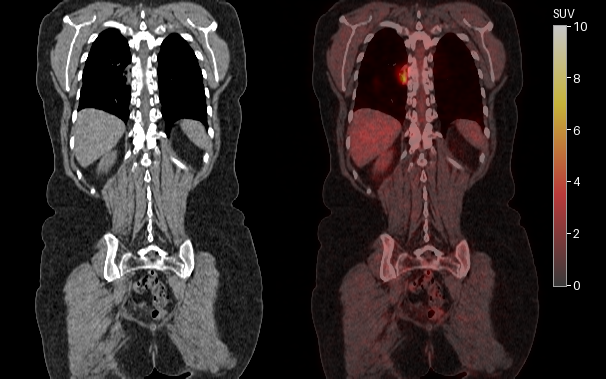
FDG PET/CT, coronal view; CT on the left, PET fused with CT on the right.
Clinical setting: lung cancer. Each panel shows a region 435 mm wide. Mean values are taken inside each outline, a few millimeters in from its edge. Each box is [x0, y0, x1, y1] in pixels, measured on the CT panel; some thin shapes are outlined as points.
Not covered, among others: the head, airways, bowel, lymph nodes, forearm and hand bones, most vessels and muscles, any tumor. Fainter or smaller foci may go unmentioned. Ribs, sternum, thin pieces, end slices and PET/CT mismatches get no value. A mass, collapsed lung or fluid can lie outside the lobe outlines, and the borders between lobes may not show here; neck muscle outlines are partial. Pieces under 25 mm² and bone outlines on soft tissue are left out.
The plane lies in the back part of the trunk.
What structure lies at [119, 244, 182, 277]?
Sacrum, SUVmean about 1.2.
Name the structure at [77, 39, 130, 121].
Right lower lobe, SUVmean about 0.6, well below the liver.
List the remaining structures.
Right kidney: [96, 150, 116, 173]
Left gluteus maximus: [171, 251, 221, 369]; SUVmean about 0.7
Left ilium: [180, 238, 193, 277]; SUVmean about 1.5
Right ribs: [103, 21, 122, 31] and [87, 34, 96, 42] and [128, 39, 133, 48] and [80, 53, 86, 63] and [131, 54, 135, 63] and [131, 68, 133, 74] and [78, 71, 81, 80] and [131, 83, 135, 91] and [76, 90, 78, 98] and [131, 96, 135, 104] and [72, 111, 75, 121] and [130, 111, 133, 119] and [129, 131, 132, 134] and [70, 137, 72, 149] and [125, 150, 129, 157] and [76, 171, 80, 177] and [90, 189, 94, 194]
Left ribs: [182, 34, 192, 40] and [155, 38, 161, 46] and [152, 53, 155, 61] and [195, 53, 203, 59] and [152, 68, 155, 76] and [202, 69, 205, 78] and [153, 81, 156, 91] and [205, 88, 208, 98] and [153, 94, 158, 104] and [207, 107, 210, 115] and [156, 109, 160, 117] and [209, 128, 213, 138] and [160, 131, 165, 136] and [204, 154, 207, 162] and [171, 158, 186, 168]
Liver: [75, 109, 124, 166]; SUVmean about 2.0
Spleen: [180, 120, 210, 149]; SUVmean about 1.5, below the liver
Right ilium: [103, 233, 119, 280]; SUVmean about 1.5
Left upper lobe: [162, 34, 188, 46]
Vertebrae (parts of 16 levels): [141, 11, 143, 18] and [139, 23, 145, 29] and [124, 26, 154, 40] and [155, 26, 162, 35] and [134, 41, 138, 50] and [148, 41, 154, 48] and [134, 58, 141, 70] and [146, 58, 151, 70] and [134, 71, 151, 83] and [134, 84, 141, 97] and [147, 84, 152, 95] and [136, 99, 139, 106] and [150, 99, 152, 104] and [150, 109, 156, 121] and [134, 113, 139, 121] and [133, 124, 143, 147] and [147, 124, 159, 147] and [133, 144, 137, 153] and [155, 146, 158, 153] and [140, 154, 151, 164] and [132, 163, 135, 170] and [144, 171, 149, 181] and [147, 186, 149, 198] and [147, 203, 151, 217] and [147, 220, 151, 232] and [148, 233, 151, 241]; SUVmean about 1.6
Left scapula: outline 213,21 215,27 208,32 206,38 207,44 213,54 217,80 212,56 207,48 204,32 200,29 206,28 and [188, 21, 192, 25]
Right deep back muscles: [108, 167, 146, 245] and [122, 11, 139, 31]; SUVmean about 0.8
Left lower lobe: [157, 43, 206, 132]; SUVmean about 0.5, well below the liver
Right upper lobe: [89, 28, 123, 52]
Right gluteus medius: [91, 238, 107, 271]; SUVmean about 0.9
Right scapula: outline 64,17 67,17 73,24 80,24 77,35 72,43 67,64 68,89 65,82 65,69 70,45 75,35 75,28 73,25 65,22
Left deep back muscles: [152, 154, 186, 249] and [145, 9, 163, 31]; SUVmean about 0.7
Right gluteus maximus: [64, 263, 115, 378]; SUVmean about 0.7
Focal uptake in the chest, right of the midline, next to the right lower lobe, at [121, 66, 131, 83]: peak SUV 6.4 in this picture.